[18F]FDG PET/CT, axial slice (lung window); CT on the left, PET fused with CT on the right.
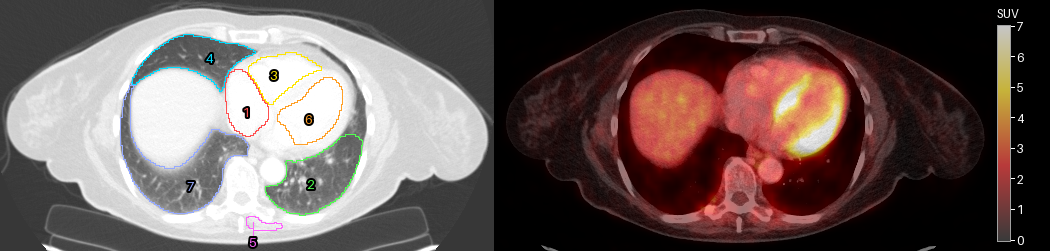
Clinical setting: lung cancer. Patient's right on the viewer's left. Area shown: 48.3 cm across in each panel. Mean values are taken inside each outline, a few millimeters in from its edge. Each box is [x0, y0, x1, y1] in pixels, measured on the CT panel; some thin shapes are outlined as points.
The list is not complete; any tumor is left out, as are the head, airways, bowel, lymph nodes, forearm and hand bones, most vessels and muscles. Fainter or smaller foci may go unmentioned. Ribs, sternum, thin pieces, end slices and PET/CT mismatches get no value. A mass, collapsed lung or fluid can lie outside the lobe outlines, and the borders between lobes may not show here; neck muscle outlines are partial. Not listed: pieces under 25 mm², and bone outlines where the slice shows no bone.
Lower chest and upper abdomen.
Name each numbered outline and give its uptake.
1: right atrium, SUVmean 2.0
2: left lower lobe, SUVmean 1.0
3: right ventricle, SUVmean 2.5
4: right middle lobe, SUVmean 0.7
5: left deep back muscles
6: left ventricle, SUVmean 4.1
7: right lower lobe, SUVmean 0.9
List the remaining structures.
Liver: [132, 71, 216, 161]; SUVmean 3.0
Left upper lobe: outline 320,46 341,60 355,77 365,103 362,139 355,133 342,135 354,113 356,92 350,76 325,55
Myocardium: outline 322,69 339,72 349,85 352,94 349,119 332,144 312,153 299,153 294,150 294,145 316,142 336,124 343,104 342,86 332,76 323,76 301,98 280,108 276,118 273,105 303,77; SUVmean 5.8
Left atrium: [268, 122, 293, 147]; SUVmean 2.4
Aorta: [260, 157, 284, 182]; SUVmean 2.3
Inferior vena cava: [228, 122, 238, 133]
Right deep back muscles: [203, 214, 236, 228]
Sternum: [229, 30, 266, 42]
Vertebrae (parts of two levels): [211, 159, 272, 221] and [239, 217, 242, 232]; SUVmean 1.8
Right ribs: [136, 46, 151, 64] and [119, 82, 128, 98] and [114, 117, 119, 136] and [120, 160, 136, 196] and outline 210,205 216,205 209,215 200,213 201,218 195,221 174,222 165,218 165,216 187,216 188,214 203,212
Left ribs: [346, 62, 359, 76] and [362, 86, 370, 104] and [368, 114, 373, 135] and [353, 152, 365, 187] and [282, 215, 321, 222]